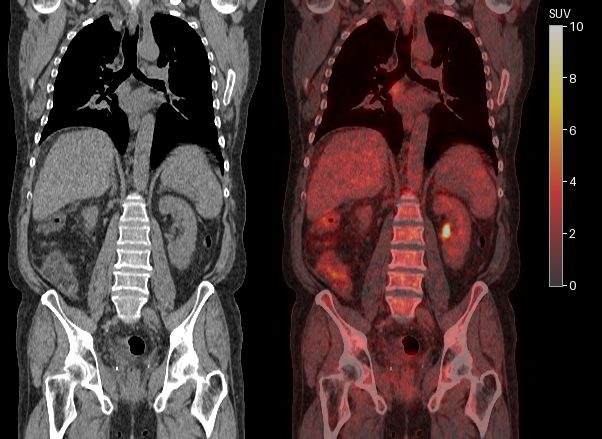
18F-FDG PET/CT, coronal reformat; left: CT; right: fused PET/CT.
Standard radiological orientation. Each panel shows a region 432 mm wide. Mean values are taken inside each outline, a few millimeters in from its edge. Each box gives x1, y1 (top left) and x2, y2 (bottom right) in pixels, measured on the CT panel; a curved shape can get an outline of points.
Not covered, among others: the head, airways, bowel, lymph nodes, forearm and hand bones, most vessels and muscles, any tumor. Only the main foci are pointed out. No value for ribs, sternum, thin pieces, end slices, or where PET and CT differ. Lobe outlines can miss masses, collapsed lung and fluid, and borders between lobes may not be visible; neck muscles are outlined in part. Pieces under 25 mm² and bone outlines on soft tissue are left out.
The plane lies in the middle of the trunk.
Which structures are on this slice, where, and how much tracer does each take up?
Left adrenal at x1=158 y1=184 x2=162 y2=192. The right adrenal is at x1=109 y1=163 x2=117 y2=194. Left kidney, x1=159 y1=195 x2=196 y2=265, mean SUV 2.5. Right kidney, x1=82 y1=206 x2=97 y2=232, mean SUV 2.3. Liver x1=32 y1=129 x2=114 y2=218: mean SUV 2.5. The lower lobe of the left lung is at x1=151 y1=81 x2=223 y2=170, mean SUV 0.5. Lower lobe of the right lung, x1=40 y1=84 x2=127 y2=151, mean SUV 0.6. The upper lobe of the left lung is at x1=151 y1=15 x2=209 y2=89, mean SUV 0.5. Upper lobe of the right lung x1=55 y1=17 x2=120 y2=85: mean SUV 0.5. The spleen is at x1=161 y1=144 x2=221 y2=217, mean SUV 2.0. The left atrium is at x1=121 y1=92 x2=148 y2=112, mean SUV 2.0. Aorta x1=133 y1=114 x2=154 y2=188 and x1=138 y1=41 x2=158 y2=59: mean SUV 1.7. Left iliac vein x1=141 y1=308 x2=158 y2=325: mean SUV 1.7. Pulmonary artery x1=149 y1=68 x2=167 y2=80: mean SUV 1.8. The left gluteus medius is at x1=206 y1=295 x2=226 y2=365, mean SUV 1.3. Right gluteus medius x1=29 y1=308 x2=53 y2=380: mean SUV 1.3. Left gluteus minimus, x1=193 y1=313 x2=211 y2=367, mean SUV 1.2. Right gluteus minimus, x1=46 y1=315 x2=68 y2=372, mean SUV 1.4. Left iliopsoas muscle, outline 152,223 155,223 161,238 162,254 164,255 172,285 173,297 168,310 178,310 183,302 195,291 195,303 192,309 173,329 170,329 165,324 165,313 156,303 152,292 154,271 151,258 153,247 151,241, mean SUV 1.1. Right iliopsoas muscle outline 113,218 115,221 115,243 113,246 114,260 111,268 111,282 106,301 95,324 90,331 87,331 67,316 62,309 60,298 71,308 85,311 86,313 90,312 88,289 104,243 108,223: mean SUV 1.1. The left iliac bone, acetabulum and ischium are at outline 201,281 209,281 214,290 207,296 193,321 191,342 197,361 195,365 191,365 184,370 186,375 184,382 170,390 167,399 164,401 164,408 160,412 156,412 153,408 153,401 154,396 162,391 163,383 165,382 170,334 193,309, mean SUV 1.9. Right iliac bone, acetabulum and ischium, outline 49,289 53,289 56,293 62,312 76,325 85,330 91,338 91,346 97,362 101,393 108,398 112,405 109,414 102,412 101,401 97,394 82,384 84,371 76,365 73,367 72,365 67,365 66,358 69,354 67,330 54,311 44,303 41,303 41,296, mean SUV 2.0. The left clavicle is at x1=171 y1=0 x2=179 y2=5. Right clavicle at x1=90 y1=0 x2=95 y2=1. Left femur x1=180 y1=360 x2=226 y2=436: mean SUV 1.1. Right femur x1=45 y1=362 x2=85 y2=438: mean SUV 1.2. The left humerus is at x1=211 y1=0 x2=237 y2=14, mean SUV 0.7. The right humerus is at x1=33 y1=0 x2=59 y2=12, mean SUV 0.7. Left scapula, x1=223 y1=69 x2=234 y2=104, mean SUV 1.9. Vertebrae (parts of 7 levels), x1=128 y1=0 x2=138 y2=7 and x1=127 y1=193 x2=139 y2=198 and x1=119 y1=203 x2=146 y2=220 and x1=116 y1=227 x2=150 y2=243 and x1=115 y1=250 x2=150 y2=269 and x1=112 y1=272 x2=148 y2=292 and x1=112 y1=296 x2=146 y2=316, mean SUV 3.5. Right ribs: x1=83 y1=19 x2=91 y2=25 and x1=67 y1=32 x2=75 y2=38 and x1=60 y1=47 x2=66 y2=52 and x1=54 y1=58 x2=59 y2=65 and x1=51 y1=69 x2=56 y2=76 and x1=48 y1=84 x2=52 y2=93 and x1=46 y1=99 x2=52 y2=108 and x1=41 y1=116 x2=47 y2=125 and x1=35 y1=133 x2=39 y2=142 and x1=29 y1=158 x2=34 y2=166 and x1=27 y1=191 x2=31 y2=198. Left ribs: x1=170 y1=11 x2=179 y2=16 and x1=188 y1=23 x2=196 y2=27 and x1=201 y1=38 x2=207 y2=44 and x1=208 y1=53 x2=212 y2=61 and x1=210 y1=66 x2=214 y2=74 and x1=211 y1=81 x2=216 y2=91 and x1=212 y1=99 x2=218 y2=110 and x1=215 y1=116 x2=219 y2=127 and x1=219 y1=137 x2=223 y2=147 and x1=224 y1=159 x2=228 y2=170 and x1=224 y1=188 x2=228 y2=196.
Increased uptake in or close to the left kidney lies at x1=167 y1=223 x2=178 y2=239; peak above the display maximum of SUV 10.
There is a focus of increased uptake in the chest, right of the midline (SUV up to 4.7 here), at x1=117 y1=83 x2=125 y2=95.
Further areas of uptake in the abdomen or pelvis: x1=53 y1=266 x2=70 y2=279 and x1=46 y1=218 x2=54 y2=224; brightest of these: SUV up to 5.4 here.